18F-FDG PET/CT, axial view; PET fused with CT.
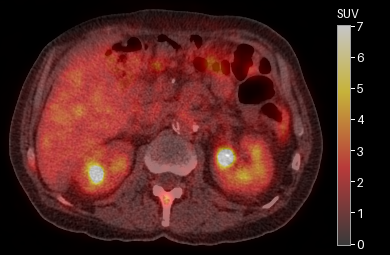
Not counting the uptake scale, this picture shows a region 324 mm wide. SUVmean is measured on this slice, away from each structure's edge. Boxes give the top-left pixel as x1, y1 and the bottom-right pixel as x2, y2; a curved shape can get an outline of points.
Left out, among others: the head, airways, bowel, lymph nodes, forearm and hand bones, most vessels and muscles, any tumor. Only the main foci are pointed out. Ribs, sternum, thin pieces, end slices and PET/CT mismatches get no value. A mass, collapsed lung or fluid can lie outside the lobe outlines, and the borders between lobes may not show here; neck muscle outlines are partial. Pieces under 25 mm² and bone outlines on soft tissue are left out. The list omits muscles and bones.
The slice passes through the abdomen.
The left kidney is at x1=211 y1=136 x2=273 y2=193, SUVmean 3.2, above the liver. Right kidney x1=74 y1=140 x2=133 y2=193: SUVmean 3.9, above the liver. Liver, x1=36 y1=34 x2=133 y2=190, SUVmean 2.5. Aorta x1=171 y1=113 x2=196 y2=133: SUVmean 2.0, below the liver. Inferior vena cava, x1=137 y1=103 x2=164 y2=124, SUVmean 2.0, below the liver.
On PET there is increased uptake at x1=217 y1=148 x2=235 y2=168, x1=238 y1=171 x2=249 y2=180 and x1=253 y1=149 x2=258 y2=158, in or next to the left kidney (highest among them: peak above SUV 7, the top of the scale). On PET there is increased uptake at x1=86 y1=161 x2=104 y2=184, in or next to the right kidney (peak above SUV 7, the top of the scale).